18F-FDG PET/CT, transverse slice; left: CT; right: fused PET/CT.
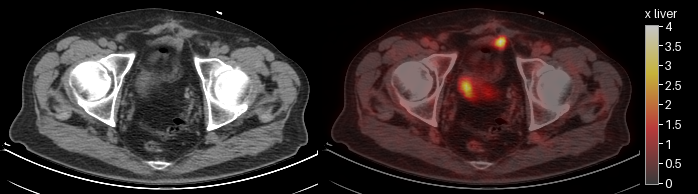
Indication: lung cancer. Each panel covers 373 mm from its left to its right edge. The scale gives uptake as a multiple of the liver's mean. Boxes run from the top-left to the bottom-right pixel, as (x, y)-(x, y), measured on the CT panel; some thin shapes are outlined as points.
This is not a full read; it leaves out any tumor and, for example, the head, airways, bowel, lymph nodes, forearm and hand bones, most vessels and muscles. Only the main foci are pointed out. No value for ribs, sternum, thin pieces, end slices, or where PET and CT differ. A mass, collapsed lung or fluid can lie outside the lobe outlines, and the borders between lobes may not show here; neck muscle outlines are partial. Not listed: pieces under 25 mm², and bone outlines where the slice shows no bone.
The slice passes through the pelvis.
The urinary bladder is at (136, 72)-(150, 89). The left external iliac or femoral artery is at (220, 45)-(228, 53). Right external iliac or femoral artery: (99, 38)-(106, 46). Left external iliac or femoral vein at (209, 49)-(219, 57). The right external iliac or femoral vein is at (107, 42)-(116, 50). Left gluteus maximus, (180, 123)-(281, 170), mean uptake 0.3 times the liver's. Right gluteus maximus outline (44, 119) (103, 139) (132, 157) (140, 169) (131, 171) (59, 145) (42, 132) (41, 122): mean uptake 0.3 times the liver's. Left gluteus medius at (265, 95)-(287, 119). Right gluteus medius (35, 79)-(57, 115): mean uptake 0.4 times the liver's. Left gluteus minimus at (256, 86)-(270, 107). Right gluteus minimus at (53, 73)-(70, 109). Left iliopsoas (226, 48)-(262, 64): mean uptake 0.3 times the liver's. Right iliopsoas (68, 39)-(102, 56): mean uptake 0.4 times the liver's. The left hip bone around the acetabulum is at (195, 59)-(246, 130), mean uptake 0.4 times the liver's. Right ilium, acetabulum and superior pubic ramus, (79, 54)-(133, 126), mean uptake 0.5 times the liver's. Coccyx or lowest sacrum: (148, 161)-(169, 168). Left femur (215, 69)-(250, 105): mean uptake 0.1 times the liver's. Right femur (69, 61)-(110, 100): mean uptake 0.2 times the liver's.
There is increased uptake at (173, 37)-(183, 46) (peak uptake 3.9 times the liver's mean).